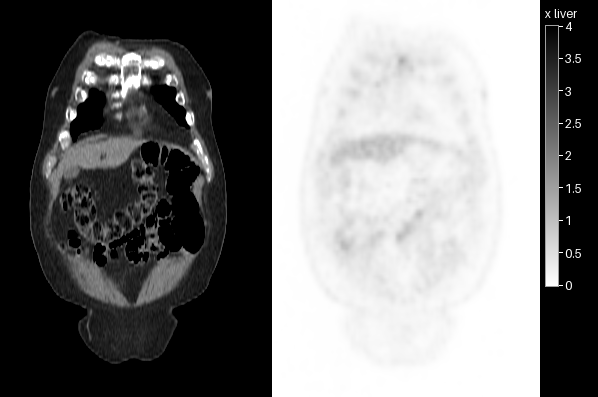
[18F]FDG PET/CT, coronal view; left: CT; right: PET, darker meaning more uptake.
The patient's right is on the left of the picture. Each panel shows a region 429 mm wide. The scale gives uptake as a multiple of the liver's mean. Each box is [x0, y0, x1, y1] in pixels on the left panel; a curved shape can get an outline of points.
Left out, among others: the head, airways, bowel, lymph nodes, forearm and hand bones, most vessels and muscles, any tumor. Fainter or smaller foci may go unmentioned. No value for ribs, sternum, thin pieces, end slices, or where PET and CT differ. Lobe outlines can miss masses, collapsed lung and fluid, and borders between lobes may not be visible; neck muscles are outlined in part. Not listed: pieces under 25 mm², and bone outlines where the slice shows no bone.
The plane lies in the front part of the trunk.
Anatomy and uptake:
- Gallbladder: [63, 169, 78, 177]
- Liver: [56, 138, 145, 177]; mean uptake on this slice 0.7 times the whole liver's mean
- Middle lobe of the right lung: [70, 94, 104, 140]
- Upper lobe of the left lung: [152, 84, 186, 124]
- Upper lobe of the right lung: [89, 88, 104, 96]
- Stomach with its contents: [138, 141, 171, 165]; about 0.3 x liver
- Sternum: [119, 53, 142, 96]
- Right ribs: [82, 72, 88, 80] and [75, 91, 85, 99] and [66, 109, 71, 118]
- Left ribs: [169, 75, 177, 83] and [176, 94, 184, 105] and [187, 113, 193, 124]